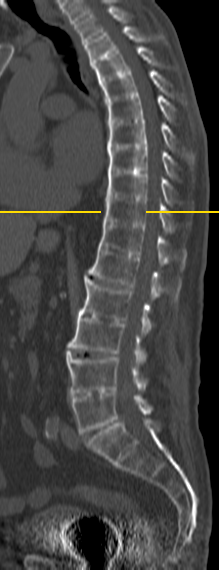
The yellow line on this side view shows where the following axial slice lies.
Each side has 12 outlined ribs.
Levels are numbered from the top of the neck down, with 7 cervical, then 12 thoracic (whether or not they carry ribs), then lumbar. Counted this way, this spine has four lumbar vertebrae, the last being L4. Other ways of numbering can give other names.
The slice is at T10.
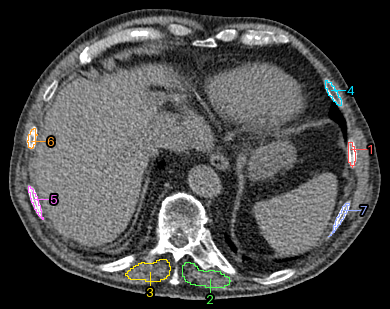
CT, axial slice, soft-tissue window.
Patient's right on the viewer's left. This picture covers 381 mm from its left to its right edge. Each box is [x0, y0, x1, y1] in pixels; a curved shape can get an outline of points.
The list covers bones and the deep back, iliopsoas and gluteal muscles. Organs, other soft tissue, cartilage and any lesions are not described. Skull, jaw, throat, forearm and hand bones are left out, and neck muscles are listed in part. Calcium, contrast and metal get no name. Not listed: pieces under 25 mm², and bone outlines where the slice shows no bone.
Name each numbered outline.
1: left 7th rib
2: left deep back muscles
3: right deep back muscles
4: left 6th rib
5: right 9th rib
6: right 8th rib
7: left 8th rib
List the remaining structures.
Part of T9: [171, 270, 178, 284]
T10 vertebra: [147, 194, 212, 269]
Left 9th rib: [258, 271, 292, 284]
Left 10th rib: outline 206,236 234,272 227,272 211,261 209,248 203,241
Right 7th rib: [44, 82, 57, 99]
Right 10th rib: [104, 256, 134, 270]